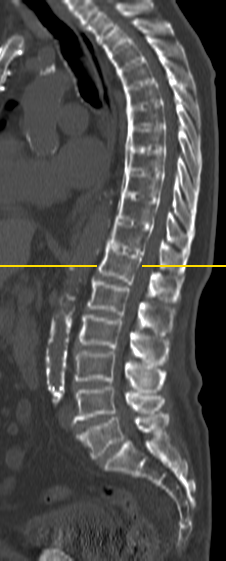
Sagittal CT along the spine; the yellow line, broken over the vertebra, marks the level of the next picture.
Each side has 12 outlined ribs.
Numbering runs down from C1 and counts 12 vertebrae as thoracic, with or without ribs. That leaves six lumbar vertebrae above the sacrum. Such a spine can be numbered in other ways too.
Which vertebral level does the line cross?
Level: L1.
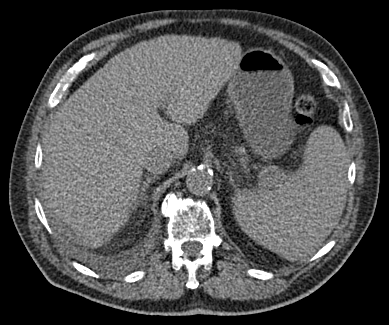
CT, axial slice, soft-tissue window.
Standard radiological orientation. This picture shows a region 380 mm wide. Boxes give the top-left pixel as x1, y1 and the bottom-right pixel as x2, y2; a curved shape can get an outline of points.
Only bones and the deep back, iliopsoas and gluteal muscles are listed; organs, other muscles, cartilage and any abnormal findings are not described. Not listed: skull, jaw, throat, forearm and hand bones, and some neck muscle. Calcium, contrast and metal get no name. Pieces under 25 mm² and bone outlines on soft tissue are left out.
[{"structure": "part of T12", "location": "outline 202,258 206,258 206,265 204,263 198,264 194,272 197,286 190,288 187,286 188,267 184,263 178,266 178,260 186,260 192,263"}, {"structure": "L1 vertebra", "location": "x1=168 y1=195 x2=215 y2=269"}, {"structure": "left 9th rib", "location": "x1=343 y1=106 x2=351 y2=131"}, {"structure": "left 10th rib", "location": "x1=349 y1=162 x2=354 y2=183"}, {"structure": "left 11th rib", "location": "x1=311 y1=243 x2=333 y2=260"}, {"structure": "left 12th rib", "location": "x1=247 y1=270 x2=271 y2=278"}, {"structure": "right 8th rib", "location": "x1=49 y1=84 x2=59 y2=106"}, {"structure": "right 9th rib", "location": "x1=35 y1=146 x2=40 y2=168"}, {"structure": "right 10th rib", "location": "x1=35 y1=201 x2=51 y2=232"}, {"structure": "right 11th rib", "location": "x1=75 y1=264 x2=97 y2=277"}, {"structure": "right 12th rib", "location": "x1=126 y1=272 x2=143 y2=282"}, {"structure": "left deep back muscles", "location": "x1=201 y1=261 x2=274 y2=297"}, {"structure": "right deep back muscles", "location": "x1=118 y1=264 x2=183 y2=297"}]